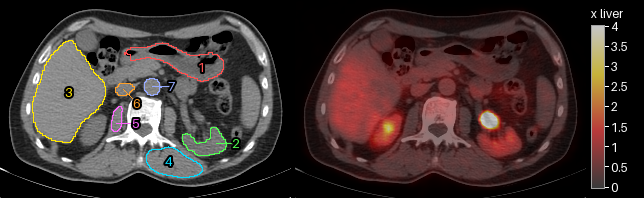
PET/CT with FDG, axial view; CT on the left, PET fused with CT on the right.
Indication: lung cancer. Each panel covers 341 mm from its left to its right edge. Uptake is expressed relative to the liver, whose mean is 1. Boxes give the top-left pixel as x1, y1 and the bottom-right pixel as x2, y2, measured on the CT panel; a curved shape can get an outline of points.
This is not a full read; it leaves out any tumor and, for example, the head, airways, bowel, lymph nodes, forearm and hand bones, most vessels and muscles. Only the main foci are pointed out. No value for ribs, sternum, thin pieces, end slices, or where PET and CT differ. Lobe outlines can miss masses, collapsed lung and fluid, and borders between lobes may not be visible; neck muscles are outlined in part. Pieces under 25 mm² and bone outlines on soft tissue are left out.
Abdominal level.
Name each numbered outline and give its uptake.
1: stomach, mean uptake 0.4 times the liver's
2: left kidney, mean uptake 1.2 times the liver's
3: liver, here 1.0 times the whole liver's mean
4: left deep back muscles, mean uptake 0.3 times the liver's
5: right psoas
6: inferior vena cava
7: aorta, mean uptake 0.7 times the liver's
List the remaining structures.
Gallbladder: x1=76 y1=29 x2=96 y2=50; mean uptake 0.4 times the liver's
Right kidney: x1=82 y1=115 x2=105 y2=145; mean uptake 2.2 times the liver's
Pancreas: x1=124 y1=58 x2=157 y2=80; mean uptake 0.6 times the liver's
Spleen: x1=240 y1=75 x2=260 y2=128
Right deep back muscles: x1=80 y1=144 x2=135 y2=174; mean uptake 0.4 times the liver's
Left psoas: x1=164 y1=108 x2=173 y2=133
Vertebra: outline 138,97 160,102 157,131 174,146 168,142 159,144 149,138 142,145 135,137 123,144 120,139 107,141 127,129 129,104; mean uptake 0.7 times the liver's
Right ribs: x1=39 y1=47 x2=49 y2=62 and x1=33 y1=73 x2=38 y2=83 and x1=26 y1=104 x2=29 y2=113 and x1=36 y1=138 x2=42 y2=147 and x1=62 y1=157 x2=70 y2=161
Left ribs: x1=260 y1=55 x2=266 y2=64 and x1=262 y1=78 x2=267 y2=88 and x1=263 y1=106 x2=267 y2=115 and x1=245 y1=142 x2=253 y2=150
On PET there is increased uptake at x1=88 y1=122 x2=98 y2=135, in or next to the right kidney (peak uptake 3.5 times the liver's mean).
There is also increased uptake at x1=184 y1=110 x2=204 y2=128 (peak over 4 x liver, where the scale ends).